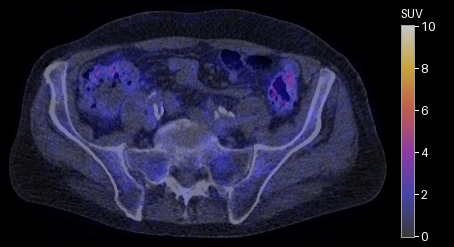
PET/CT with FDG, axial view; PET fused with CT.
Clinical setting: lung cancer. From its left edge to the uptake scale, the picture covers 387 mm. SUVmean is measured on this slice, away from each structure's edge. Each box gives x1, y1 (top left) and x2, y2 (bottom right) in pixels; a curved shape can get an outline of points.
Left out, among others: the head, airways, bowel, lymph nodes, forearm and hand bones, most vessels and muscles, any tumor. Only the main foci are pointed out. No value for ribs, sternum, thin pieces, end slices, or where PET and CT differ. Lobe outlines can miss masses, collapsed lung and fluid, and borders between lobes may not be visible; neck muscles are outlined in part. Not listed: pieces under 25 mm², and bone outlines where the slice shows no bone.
Pelvic level.
[{"structure": "left iliac artery", "location": "x1=208 y1=103 x2=238 y2=127", "uptake": "SUVmean 0.9"}, {"structure": "right iliac artery", "location": "x1=147 y1=91 x2=161 y2=110"}, {"structure": "left iliac vein", "location": "x1=190 y1=108 x2=229 y2=136", "uptake": "SUVmean 1.1"}, {"structure": "right iliac vein", "location": "x1=142 y1=112 x2=157 y2=130"}, {"structure": "left deep back muscles", "location": "x1=191 y1=200 x2=221 y2=222", "uptake": "SUVmean 0.6"}, {"structure": "right deep back muscles", "location": "x1=147 y1=193 x2=180 y2=221", "uptake": "SUVmean 0.6"}, {"structure": "left gluteus maximus", "location": "x1=259 y1=182 x2=324 y2=216", "uptake": "SUVmean 0.6"}, {"structure": "right gluteus maximus", "location": "x1=65 y1=177 x2=112 y2=208", "uptake": "SUVmean 0.5"}, {"structure": "left gluteus medius", "location": "outline 342,100 349,103 354,122 352,153 347,164 337,170 313,173 270,192 268,185 288,162 309,153 332,135", "uptake": "SUVmean 0.7"}, {"structure": "right gluteus medius", "location": "outline 36,116 43,117 61,139 92,160 106,174 109,184 105,187 77,170 45,158 34,144 33,119", "uptake": "SUVmean 0.7"}, {"structure": "left gluteus minimus", "location": "outline 333,86 337,88 338,99 329,130 314,144 299,150 318,135 322,108", "uptake": "SUVmean 0.7"}, {"structure": "right gluteus minimus", "location": "x1=42 y1=89 x2=49 y2=105"}, {"structure": "left iliopsoas", "location": "outline 315,80 303,127 291,139 280,144 265,142 255,131 244,130 239,124 236,105 247,97 257,97 266,105 269,112 267,130 272,131 298,113", "uptake": "SUVmean 0.8"}, {"structure": "right iliopsoas", "location": "x1=98 y1=92 x2=146 y2=142 and x1=70 y1=103 x2=93 y2=138", "uptake": "SUVmean 0.9"}, {"structure": "left ilium", "location": "outline 325,68 335,76 321,108 317,135 278,166 261,189 257,204 246,218 233,224 228,219 228,193 250,172 253,148 255,145 280,146 298,135 307,119 321,69", "uptake": "SUVmean 1.2"}, {"structure": "right ilium", "location": "outline 58,60 67,65 67,108 75,128 96,145 123,143 121,155 127,173 143,188 140,219 130,218 119,207 114,199 113,183 101,163 86,148 65,135 51,119 51,88 45,79 45,69", "uptake": "SUVmean 1.1"}, {"structure": "sacrum", "location": "x1=122 y1=137 x2=252 y2=205", "uptake": "SUVmean 1.3"}, {"structure": "vertebra", "location": "x1=161 y1=119 x2=194 y2=130"}]